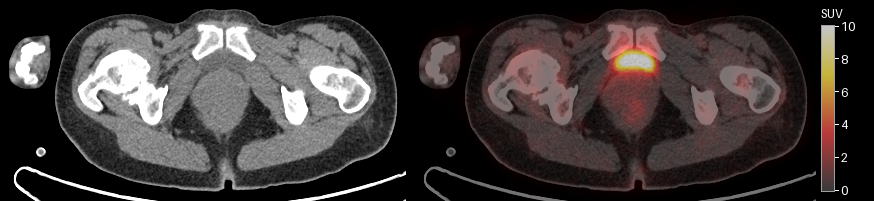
18F-FDG PET/CT, axial view; CT on the left, PET fused with CT on the right.
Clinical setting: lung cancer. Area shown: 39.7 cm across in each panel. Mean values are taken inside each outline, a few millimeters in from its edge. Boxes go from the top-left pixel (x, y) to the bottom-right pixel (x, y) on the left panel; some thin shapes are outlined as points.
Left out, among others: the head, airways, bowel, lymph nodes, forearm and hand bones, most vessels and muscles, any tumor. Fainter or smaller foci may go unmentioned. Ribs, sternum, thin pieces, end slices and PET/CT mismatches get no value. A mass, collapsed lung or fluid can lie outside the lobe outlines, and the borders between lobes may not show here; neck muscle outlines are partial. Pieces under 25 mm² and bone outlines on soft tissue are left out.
The slice passes through the pelvis.
On this slice:
Urinary bladder: (199, 53) to (243, 69); peak above SUV 10, the top of the scale
Right femoral artery: (156, 31) to (162, 40)
Left gluteus maximus: (243, 116) to (352, 169); SUVmean 0.4
Right gluteus maximus: (95, 114) to (205, 169); SUVmean 0.4
Left iliopsoas: (299, 39) to (333, 60); SUVmean 0.5
Right iliopsoas: (126, 31) to (153, 50); SUVmean 0.6
Left ischium: (281, 87) to (306, 123); SUVmean 0.8
Left pubic bone: (227, 26) to (254, 60); SUVmean 2.0
Right acetabulum and ischium: (129, 86) to (166, 123); SUVmean 0.8
Right pubic bone: (192, 24) to (222, 59); SUVmean 2.0
Left femur: (308, 65) to (369, 112); SUVmean 0.5
Right femur: (78, 49) to (149, 110); SUVmean 0.8